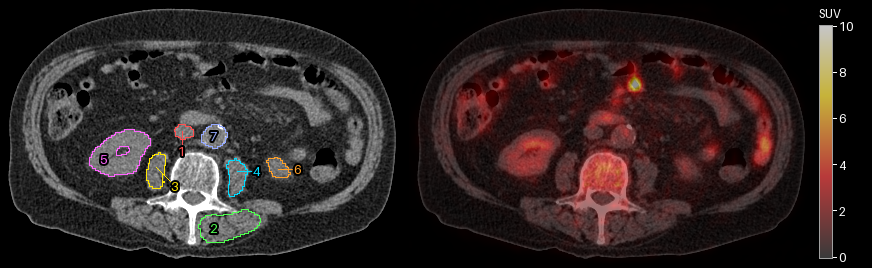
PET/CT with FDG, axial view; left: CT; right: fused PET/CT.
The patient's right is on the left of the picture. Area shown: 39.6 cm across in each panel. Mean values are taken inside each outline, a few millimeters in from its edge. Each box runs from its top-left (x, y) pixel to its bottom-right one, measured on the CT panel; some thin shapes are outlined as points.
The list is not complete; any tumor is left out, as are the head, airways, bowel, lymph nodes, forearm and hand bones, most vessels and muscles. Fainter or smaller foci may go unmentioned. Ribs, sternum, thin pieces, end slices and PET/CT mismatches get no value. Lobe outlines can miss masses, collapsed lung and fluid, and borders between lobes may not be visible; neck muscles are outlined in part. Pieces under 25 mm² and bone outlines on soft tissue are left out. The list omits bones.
Abdomen.
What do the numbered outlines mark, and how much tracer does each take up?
1: inferior vena cava, SUVmean about 1.2
2: left deep back muscles, SUVmean about 0.7
3: right psoas, SUVmean about 1.1
4: left psoas, SUVmean about 0.8
5: right kidney, SUVmean about 2.5
6: left kidney
7: aorta, SUVmean about 1.8
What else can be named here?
Right deep back muscles: (121, 208) to (187, 239); SUVmean about 0.8
Increased uptake in or close to the right kidney lies at (117, 142) to (132, 147); peak SUV 4.6 in this picture.
There is also increased uptake at (218, 73) to (232, 91) and (351, 136) to (360, 154) (brightest of these: peak over SUV 10, where the scale ends), outside the named organs.